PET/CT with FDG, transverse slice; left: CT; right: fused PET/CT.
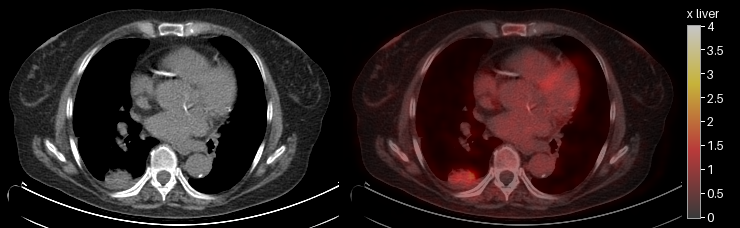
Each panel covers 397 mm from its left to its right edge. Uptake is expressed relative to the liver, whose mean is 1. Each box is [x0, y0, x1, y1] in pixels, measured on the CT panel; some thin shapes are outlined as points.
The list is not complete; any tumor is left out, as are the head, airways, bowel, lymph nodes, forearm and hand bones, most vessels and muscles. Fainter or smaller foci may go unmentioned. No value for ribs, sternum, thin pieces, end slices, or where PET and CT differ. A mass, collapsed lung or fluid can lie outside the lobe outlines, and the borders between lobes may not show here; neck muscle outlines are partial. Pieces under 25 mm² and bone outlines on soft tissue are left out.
Thoracic level.
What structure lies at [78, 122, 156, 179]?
Lower lobe of the right lung, about 0.4 x liver.
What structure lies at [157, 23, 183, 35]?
Sternum.
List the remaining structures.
Right scapula: [47, 142, 64, 160]
Right atrium: [130, 71, 154, 105]; about 0.7 x liver
Upper lobe of the left lung: [212, 37, 266, 142]; about 0.3 x liver
Vertebrae (parts of two levels): [150, 147, 175, 186] and [158, 186, 172, 198]
Right ventricle: [162, 48, 210, 85]; about 0.7 x liver
Left ribs: [252, 53, 265, 80] and [267, 103, 271, 122] and [251, 143, 263, 171] and outline 178,169 187,184 194,191 211,197 197,197 191,194 177,178 176,172
Aorta: [157, 81, 183, 105] and [185, 154, 211, 178]; about 0.8 x liver
Right paraspinal muscles: [133, 189, 159, 202]; about 0.6 x liver
Left ventricle: [191, 94, 195, 101]
Middle lobe of the right lung: [74, 40, 147, 135]; about 0.3 x liver
Left atrium: [149, 108, 206, 141]; about 0.8 x liver
Left paraspinal muscles: [169, 190, 196, 204]; about 0.4 x liver
Left scapula: [267, 147, 283, 163]
Heart muscle: [192, 67, 235, 116]; about 1.2 x liver
Right ribs: [78, 50, 94, 74] and [67, 99, 70, 117] and [70, 139, 80, 167] and outline 148,168 151,173 150,178 136,193 127,196 113,196 116,193 127,191 135,186 145,175
Lower lobe of the left lung: [189, 134, 260, 194]; about 0.3 x liver
A focus of increased uptake lies in the chest, right of the midline, at [113, 171, 133, 181]; up to 1.7 x liver.